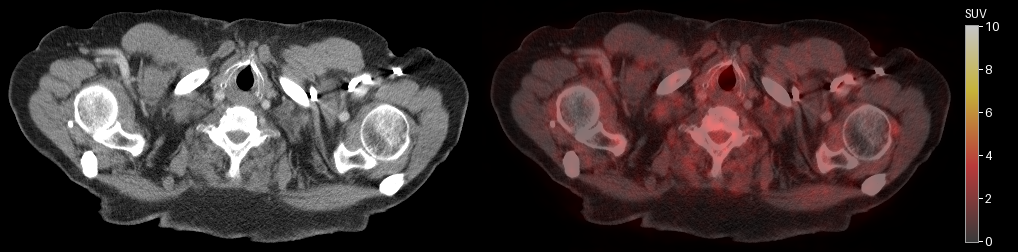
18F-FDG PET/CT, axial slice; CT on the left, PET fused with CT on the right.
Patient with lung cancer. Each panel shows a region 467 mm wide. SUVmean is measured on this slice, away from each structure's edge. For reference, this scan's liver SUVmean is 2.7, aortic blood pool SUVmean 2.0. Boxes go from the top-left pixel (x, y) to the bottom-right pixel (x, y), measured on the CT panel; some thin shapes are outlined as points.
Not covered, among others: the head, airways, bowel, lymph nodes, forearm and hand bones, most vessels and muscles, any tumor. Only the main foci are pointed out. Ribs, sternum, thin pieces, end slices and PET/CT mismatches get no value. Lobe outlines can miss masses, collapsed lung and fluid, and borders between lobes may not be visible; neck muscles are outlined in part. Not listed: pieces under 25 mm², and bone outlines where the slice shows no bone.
Level of the lower cervical spine.
The left deep back muscles (part) are at (243, 151) to (270, 184), SUVmean 1.7. The right deep back muscles (part) are at (194, 143) to (223, 176), SUVmean 1.8. Left clavicle, (280, 77) to (308, 106), SUVmean 1.2. Right clavicle (175, 68) to (208, 94): SUVmean 1.6. Left humerus, (360, 105) to (409, 161), SUVmean 0.8. Right humerus, (74, 84) to (118, 136), SUVmean 0.7. Left scapula (334, 143) to (379, 172) and (380, 174) to (403, 195): SUVmean 1.4. The right scapula is at (92, 121) to (144, 155) and (81, 151) to (97, 177), SUVmean 1.2. The cervical vertebrae (parts of two levels) are at (228, 106) to (253, 116) and outline (228, 114) (237, 122) (256, 117) (254, 127) (258, 131) (271, 129) (279, 132) (279, 135) (266, 136) (259, 144) (249, 147) (239, 160) (234, 176) (228, 175) (232, 159) (226, 149) (207, 131) (197, 128) (198, 125) (217, 128) (221, 117), SUVmean 2.3.